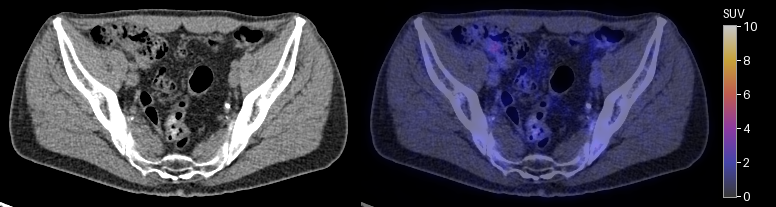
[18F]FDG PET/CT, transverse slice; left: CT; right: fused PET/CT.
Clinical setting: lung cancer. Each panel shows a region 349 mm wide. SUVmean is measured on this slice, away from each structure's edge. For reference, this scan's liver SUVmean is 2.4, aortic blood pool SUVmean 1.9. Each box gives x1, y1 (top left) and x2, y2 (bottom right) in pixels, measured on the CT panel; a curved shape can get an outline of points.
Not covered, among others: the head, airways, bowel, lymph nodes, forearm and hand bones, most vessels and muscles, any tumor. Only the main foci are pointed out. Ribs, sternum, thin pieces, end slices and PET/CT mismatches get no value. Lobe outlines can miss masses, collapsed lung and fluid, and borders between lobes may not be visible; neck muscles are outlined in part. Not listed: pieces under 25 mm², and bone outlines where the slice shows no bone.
Pelvic level.
Left iliac artery at x1=231 y1=60 x2=236 y2=68. The right iliac artery is at x1=130 y1=63 x2=136 y2=69. The left iliac vein is at x1=228 y1=70 x2=238 y2=86. Right iliac vein: x1=125 y1=72 x2=138 y2=86. Left gluteus maximus, outline 314,118 320,120 320,135 309,149 271,160 235,179 219,179 224,170 257,146 293,132, SUVmean 0.7. The right gluteus maximus is at outline 36,112 44,113 76,132 98,138 129,163 136,172 135,179 119,176 90,160 42,142 34,128 33,115, SUVmean 0.7. Left gluteus medius, outline 316,47 323,52 329,70 329,91 323,108 303,125 265,134 265,129 282,107 310,83, SUVmean 0.7. Right gluteus medius outline 37,46 43,49 50,82 84,113 95,126 93,128 74,125 34,108 28,97 28,70 31,53: SUVmean 0.7. Left gluteus minimus outline 304,35 309,35 315,43 306,82 280,108 271,111 276,96 293,79 298,66 299,41: SUVmean 0.8. Right gluteus minimus outline 51,35 59,62 73,85 86,98 89,111 71,99 51,74 45,55 45,43: SUVmean 0.8. Left iliopsoas x1=234 y1=27 x2=292 y2=89: SUVmean 0.8. Right iliopsoas, x1=68 y1=29 x2=126 y2=86, SUVmean 0.8. Left ilium, outline 296,18 303,18 304,23 290,80 275,96 243,149 228,162 234,124 244,100 278,68 296,26, SUVmean 1.2. Right ilium, outline 56,18 59,18 79,63 99,83 115,93 126,124 127,142 121,151 114,145 110,130 97,119 87,96 68,75 54,28, SUVmean 1.1. Sacrum, outline 128,135 135,151 153,163 168,155 181,155 197,164 207,163 217,156 225,143 227,162 209,176 194,172 184,179 174,172 176,179 173,179 162,177 156,171 142,174 127,156, SUVmean 0.8.